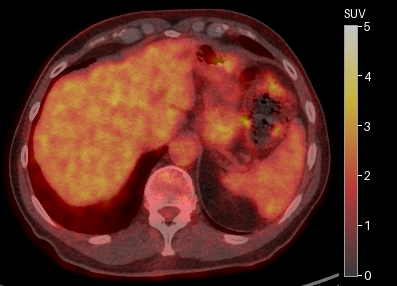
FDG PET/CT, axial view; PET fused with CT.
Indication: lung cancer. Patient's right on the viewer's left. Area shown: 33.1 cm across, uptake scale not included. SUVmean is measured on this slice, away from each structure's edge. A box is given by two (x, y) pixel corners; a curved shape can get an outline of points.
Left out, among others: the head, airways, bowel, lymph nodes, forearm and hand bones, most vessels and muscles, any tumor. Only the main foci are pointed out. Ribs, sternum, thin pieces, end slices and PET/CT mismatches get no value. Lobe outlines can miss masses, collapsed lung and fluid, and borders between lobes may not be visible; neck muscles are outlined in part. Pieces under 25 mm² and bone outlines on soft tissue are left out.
Level of the lung bases and upper abdomen.
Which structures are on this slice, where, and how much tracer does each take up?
| Structure | Location | Uptake |
|---|---|---|
| liver | (34, 38)-(199, 202) | SUVmean 2.5 |
| left lower lobe | (211, 221)-(219, 228) | - |
| right lower lobe | outline (30, 138) (32, 157) (42, 179) (63, 203) (74, 207) (93, 206) (123, 194) (140, 160) (162, 147) (166, 150) (147, 174) (138, 208) (126, 227) (110, 233) (82, 233) (60, 225) (37, 199) (28, 170) and (48, 60)-(92, 90) | SUVmean 1.0 |
| left upper lobe | (241, 37)-(269, 54) | - |
| spleen | (222, 118)-(306, 217) | SUVmean 2.1 |
| stomach | (193, 43)-(241, 150) | SUVmean 2.0 |
| aorta | (168, 135)-(201, 165) | SUVmean 2.1 |
| inferior vena cava | (147, 132)-(153, 139) | - |
| left deep back muscles | (173, 229)-(231, 258) | SUVmean 0.7 |
| right deep back muscles | (100, 228)-(162, 260) | SUVmean 0.6 |
| vertebrae (parts of two levels) | (145, 166)-(196, 221) and outline (151, 221) (167, 227) (185, 223) (173, 233) (170, 239) (171, 254) (162, 253) (165, 248) (165, 238) (157, 228) (150, 224) | SUVmean 1.7 |
| right ribs | (50, 63)-(64, 77) and (30, 103)-(38, 120) and (21, 146)-(27, 167) and (32, 197)-(53, 225) and (90, 236)-(110, 243) | - |
| left ribs | (284, 61)-(296, 79) and (306, 103)-(314, 122) and (308, 146)-(315, 168) and (280, 196)-(300, 221) and (224, 235)-(245, 243) | - |